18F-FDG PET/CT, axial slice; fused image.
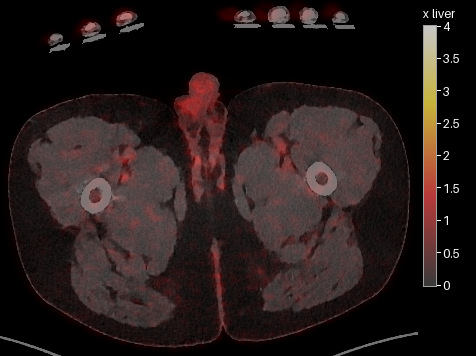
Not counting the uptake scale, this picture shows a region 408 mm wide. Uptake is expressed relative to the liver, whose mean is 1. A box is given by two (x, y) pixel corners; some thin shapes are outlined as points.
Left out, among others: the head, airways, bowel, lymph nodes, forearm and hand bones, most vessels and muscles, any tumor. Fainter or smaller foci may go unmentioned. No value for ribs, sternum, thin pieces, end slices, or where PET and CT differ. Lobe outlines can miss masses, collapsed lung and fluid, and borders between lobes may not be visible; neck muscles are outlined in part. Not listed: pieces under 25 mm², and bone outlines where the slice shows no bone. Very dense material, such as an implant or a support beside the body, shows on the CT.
Level of the upper thighs, below the pelvic bones.
| Structure | Location | Uptake |
|---|---|---|
| left gluteus maximus | (270, 220)-(357, 306) | about 0.2 x liver |
| right gluteus maximus | (76, 235)-(166, 323) | about 0.2 x liver |
| left femur | (306, 160)-(338, 194) | about 0.3 x liver |
| right femur | (81, 175)-(112, 213) | about 0.3 x liver |